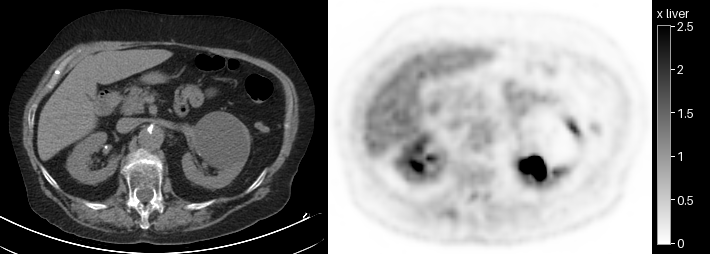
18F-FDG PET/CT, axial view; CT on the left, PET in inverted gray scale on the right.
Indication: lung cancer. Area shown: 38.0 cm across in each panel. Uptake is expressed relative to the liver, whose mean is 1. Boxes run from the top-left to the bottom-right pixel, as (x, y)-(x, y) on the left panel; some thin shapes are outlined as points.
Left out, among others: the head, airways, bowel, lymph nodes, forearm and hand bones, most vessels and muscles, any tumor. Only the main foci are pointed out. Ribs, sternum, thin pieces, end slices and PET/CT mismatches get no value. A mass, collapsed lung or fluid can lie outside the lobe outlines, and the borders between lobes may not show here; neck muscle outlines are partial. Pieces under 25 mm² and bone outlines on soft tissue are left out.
Abdomen.
Left kidney at (182, 126)-(249, 188). Right kidney, (67, 132)-(118, 184), mean uptake 1.5 times the liver's. Liver outline (132, 49) (165, 49) (172, 54) (167, 60) (126, 78) (108, 84) (97, 83) (96, 92) (90, 94) (89, 98) (95, 104) (98, 124) (82, 138) (60, 149) (50, 158) (42, 159) (37, 147) (38, 121) (47, 100) (65, 77) (87, 55) (106, 50) (122, 52): here 1.1 times the whole liver's mean. Pancreas, (122, 86)-(150, 113), mean uptake 0.7 times the liver's. Stomach at (140, 71)-(169, 84). Aorta (138, 126)-(163, 149): mean uptake 0.8 times the liver's. The inferior vena cava is at (116, 117)-(136, 133), mean uptake 0.9 times the liver's. Left deep back muscles, (152, 208)-(204, 230), mean uptake 0.5 times the liver's. Right deep back muscles (79, 209)-(137, 227): mean uptake 0.7 times the liver's. The right psoas is at (119, 184)-(123, 191). Vertebrae (parts of two levels) (127, 160)-(163, 212) and (134, 204)-(154, 228): mean uptake 0.8 times the liver's. Right ribs: (28, 106)-(35, 125) and (41, 167)-(57, 187) and (86, 203)-(105, 208). Left ribs at (247, 170)-(265, 191) and (187, 200)-(213, 209).
On PET there is increased uptake at (191, 156)-(218, 181), in or next to the left kidney (peak above 2.5 times the liver's mean, the top of the scale). Increased uptake in or close to the right kidney lies at (81, 159)-(95, 172), (88, 146)-(92, 150) and (99, 157)-(104, 159); brightest of these: peak above 2.5 times the liver's mean, the top of the scale.